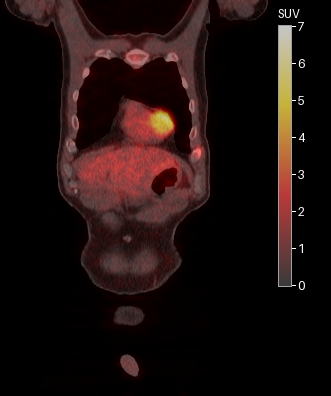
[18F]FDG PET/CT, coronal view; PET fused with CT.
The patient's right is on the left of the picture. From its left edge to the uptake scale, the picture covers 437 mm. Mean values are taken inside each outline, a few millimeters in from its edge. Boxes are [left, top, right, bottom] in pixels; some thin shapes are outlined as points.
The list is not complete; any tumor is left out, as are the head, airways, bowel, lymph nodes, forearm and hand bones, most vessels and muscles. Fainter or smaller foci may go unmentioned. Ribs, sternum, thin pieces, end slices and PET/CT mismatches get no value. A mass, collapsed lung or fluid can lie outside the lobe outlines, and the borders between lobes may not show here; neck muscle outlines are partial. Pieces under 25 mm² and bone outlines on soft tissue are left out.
The plane lies in the front part of the trunk.
On this slice:
Liver: [73, 146, 174, 205]; SUVmean 1.9
Right middle lobe: [76, 101, 116, 147]; SUVmean 0.3, well below the liver
Left upper lobe: [125, 58, 190, 151]; SUVmean 0.4, well below the liver
Right upper lobe: [77, 58, 130, 108]; SUVmean 0.4, well below the liver
Stomach: [150, 163, 181, 196]; SUVmean 1.1, below the liver
Myocardium: [153, 113, 174, 134]; peak SUV 5.8 in this picture
Left ventricle: [159, 118, 168, 128]
Right ventricle: [121, 99, 162, 142]; SUVmean 2.1, similar to the liver
Sternum: [126, 49, 147, 67]
Right ribs: [96, 51, 104, 55] and [82, 69, 88, 78] and [73, 92, 77, 100] and [72, 116, 78, 127] and [67, 141, 72, 149]
Left ribs: [172, 54, 177, 61] and [181, 79, 186, 87] and [189, 101, 193, 112] and [190, 128, 195, 136] and [194, 148, 199, 157]